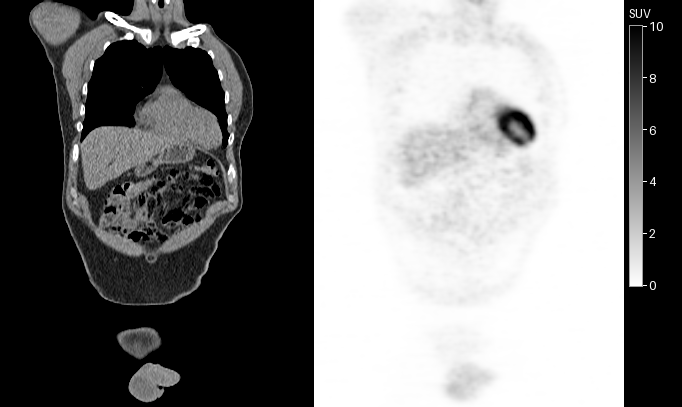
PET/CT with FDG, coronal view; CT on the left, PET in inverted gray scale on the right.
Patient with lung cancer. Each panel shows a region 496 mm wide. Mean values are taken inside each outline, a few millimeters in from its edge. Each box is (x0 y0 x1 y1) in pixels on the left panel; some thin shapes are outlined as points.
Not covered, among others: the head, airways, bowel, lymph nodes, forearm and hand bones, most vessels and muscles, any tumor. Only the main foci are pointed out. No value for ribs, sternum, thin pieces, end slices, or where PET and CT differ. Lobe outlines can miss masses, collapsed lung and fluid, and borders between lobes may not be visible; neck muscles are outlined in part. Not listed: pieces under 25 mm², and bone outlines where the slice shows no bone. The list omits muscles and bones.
The plane lies in the front part of the trunk.
Structures:
- Liver: (81 128 178 188); mean SUV 2.0
- Middle lobe of the right lung: (82 90 149 138); mean SUV 0.3
- Upper lobe of the left lung: (164 47 228 145); mean SUV 0.2
- Upper lobe of the right lung: (88 41 161 93); mean SUV 0.3
- Stomach with its contents: (135 143 193 175); mean SUV 1.4
- Heart muscle: (186 107 219 145); mean SUV 9.1
- Left ventricle: (196 114 216 142); mean SUV 5.8
- Right ventricle: (143 86 192 140); mean SUV 2.1